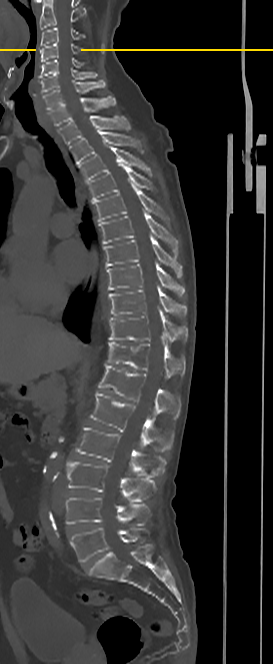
Sagittal CT along the spine; the yellow line, broken over the vertebra, marks the level of the next picture.
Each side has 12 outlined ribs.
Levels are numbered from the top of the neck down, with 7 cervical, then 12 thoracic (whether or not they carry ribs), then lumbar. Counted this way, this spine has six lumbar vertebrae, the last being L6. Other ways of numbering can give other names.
The line runs through the body of C4.
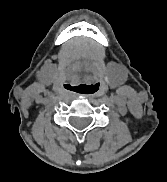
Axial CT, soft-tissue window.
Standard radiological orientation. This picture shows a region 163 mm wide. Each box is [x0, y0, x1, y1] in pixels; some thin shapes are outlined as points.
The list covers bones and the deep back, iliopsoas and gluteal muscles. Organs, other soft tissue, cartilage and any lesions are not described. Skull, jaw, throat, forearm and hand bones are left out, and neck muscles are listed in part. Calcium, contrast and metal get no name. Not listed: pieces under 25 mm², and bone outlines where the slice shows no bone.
[{"structure": "C4 vertebra", "location": "[54, 97, 109, 141]"}]